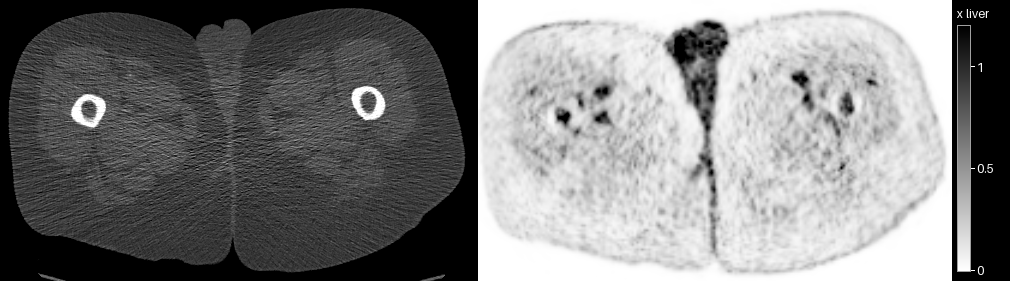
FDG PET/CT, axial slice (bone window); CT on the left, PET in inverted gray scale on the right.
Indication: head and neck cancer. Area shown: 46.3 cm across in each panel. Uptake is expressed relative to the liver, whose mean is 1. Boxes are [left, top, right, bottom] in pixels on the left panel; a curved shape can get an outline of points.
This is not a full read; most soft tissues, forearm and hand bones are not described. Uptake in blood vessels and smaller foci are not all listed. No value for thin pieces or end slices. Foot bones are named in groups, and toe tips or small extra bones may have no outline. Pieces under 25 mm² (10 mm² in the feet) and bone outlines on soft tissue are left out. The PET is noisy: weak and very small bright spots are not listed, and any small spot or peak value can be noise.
The slice passes through the thighs.
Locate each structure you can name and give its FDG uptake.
Anatomy and uptake:
Left gluteus maximus: [346, 152, 378, 191]; mean uptake 0.4 times the liver's
Left femur: [350, 85, 385, 120]; mean uptake 0.5 times the liver's
Right femur: [70, 93, 106, 128]; mean uptake 0.3 times the liver's outside the focus
Increased uptake between the thighs covers [190, 21, 249, 77] (peak above 1.2 times the liver's mean, the top of the scale). Focal uptake in the right femur, at [79, 110, 91, 124]: peak above 1.2 times the liver's mean, the top of the scale. There is a focus of increased uptake in the left thigh (peak above 1.2 times the liver's mean, the top of the scale), at [314, 72, 329, 87]. A blood vessel, other physiologic uptake, inflammation or a lesion can look like this.